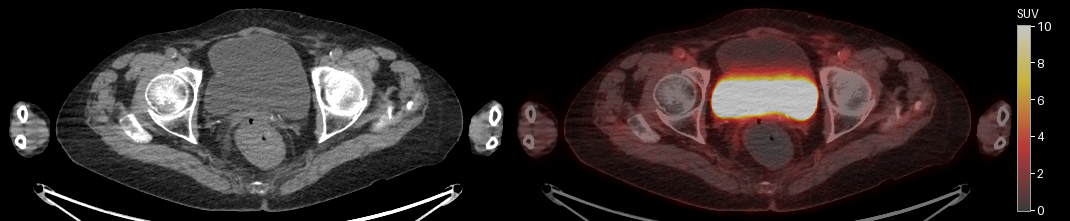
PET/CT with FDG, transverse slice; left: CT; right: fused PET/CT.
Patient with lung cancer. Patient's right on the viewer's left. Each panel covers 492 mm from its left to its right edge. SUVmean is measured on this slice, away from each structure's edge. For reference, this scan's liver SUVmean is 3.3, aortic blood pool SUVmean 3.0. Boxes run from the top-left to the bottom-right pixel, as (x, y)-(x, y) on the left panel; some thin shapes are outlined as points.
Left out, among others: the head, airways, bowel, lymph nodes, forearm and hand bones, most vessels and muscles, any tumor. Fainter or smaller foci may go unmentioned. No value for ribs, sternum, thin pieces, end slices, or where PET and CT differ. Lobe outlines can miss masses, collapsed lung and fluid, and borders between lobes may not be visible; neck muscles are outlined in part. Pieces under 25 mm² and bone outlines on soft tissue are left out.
The slice passes through the pelvis.
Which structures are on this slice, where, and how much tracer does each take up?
[{"structure": "urinary bladder", "location": "(205, 34)-(309, 114)", "uptake": "peak over SUV 10, where the scale ends"}, {"structure": "left external iliac or femoral artery", "location": "(329, 49)-(342, 59)"}, {"structure": "right femoral artery", "location": "(166, 48)-(177, 58)"}, {"structure": "left external iliac or femoral vein", "location": "(320, 55)-(330, 65)"}, {"structure": "right external iliac or femoral vein", "location": "(178, 55)-(188, 65)"}, {"structure": "left gluteus maximus", "location": "outline (399, 127) (406, 129) (391, 144) (343, 162) (298, 190) (284, 190) (287, 177) (317, 155) (362, 135)", "uptake": "SUVmean about 0.8"}, {"structure": "right gluteus maximus", "location": "outline (108, 135) (131, 144) (164, 146) (190, 154) (229, 177) (234, 188) (219, 191) (172, 168) (126, 156) (111, 146)", "uptake": "SUVmean about 0.8"}, {"structure": "right gluteus medius", "location": "(92, 104)-(125, 133)", "uptake": "SUVmean about 1.3"}, {"structure": "left gluteus minimus", "location": "(376, 80)-(389, 105)"}, {"structure": "left iliopsoas", "location": "(335, 49)-(376, 68)", "uptake": "SUVmean about 1.1"}, {"structure": "right iliopsoas", "location": "(130, 53)-(174, 70)", "uptake": "SUVmean about 1.1"}, {"structure": "left ilium and acetabulum", "location": "(311, 67)-(365, 142)", "uptake": "SUVmean about 0.9"}, {"structure": "right ilium and acetabulum", "location": "(152, 68)-(201, 143)", "uptake": "SUVmean about 1.0"}, {"structure": "coccyx or lowest sacrum", "location": "(252, 182)-(263, 192)"}, {"structure": "left femur", "location": "(326, 74)-(364, 110) and (378, 108)-(390, 126)", "uptake": "SUVmean about 0.5"}, {"structure": "right femur", "location": "(144, 73)-(187, 114) and (122, 113)-(148, 141)", "uptake": "SUVmean about 0.5"}]
On PET there is increased uptake at (203, 73)-(310, 120), in or next to the urinary bladder (peak over SUV 10, where the scale ends).